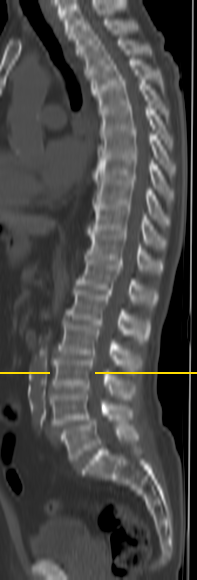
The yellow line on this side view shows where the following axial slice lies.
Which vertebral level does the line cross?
Level: L3.
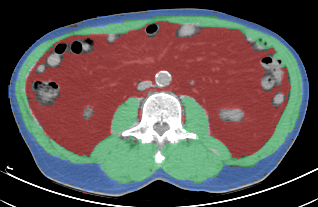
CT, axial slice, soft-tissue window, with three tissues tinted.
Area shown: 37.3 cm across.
Tissue areas on this L3 slice:
Red: visceral fat, 272 cm²
Blue: subcutaneous fat, 96 cm²
Green: skeletal muscle, 158 cm²